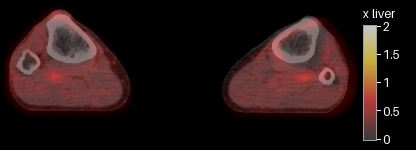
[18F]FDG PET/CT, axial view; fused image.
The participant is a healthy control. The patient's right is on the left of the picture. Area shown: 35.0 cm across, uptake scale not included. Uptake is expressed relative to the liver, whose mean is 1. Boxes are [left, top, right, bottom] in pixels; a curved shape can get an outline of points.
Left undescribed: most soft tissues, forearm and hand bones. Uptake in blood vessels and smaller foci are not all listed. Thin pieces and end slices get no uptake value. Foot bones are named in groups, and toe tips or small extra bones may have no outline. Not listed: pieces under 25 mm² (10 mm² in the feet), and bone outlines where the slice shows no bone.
The slice passes through the lower legs.
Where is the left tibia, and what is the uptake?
At [272, 18, 318, 63]; mean uptake 0.1 times the liver's.
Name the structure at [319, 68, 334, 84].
Left fibula.
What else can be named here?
Right tibia: [47, 14, 96, 63]; mean uptake 0.1 times the liver's
Right fibula: [17, 50, 39, 73]; mean uptake 0.1 times the liver's